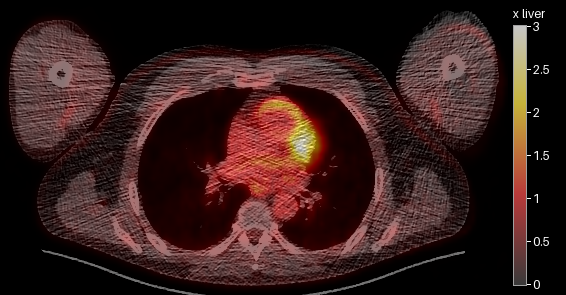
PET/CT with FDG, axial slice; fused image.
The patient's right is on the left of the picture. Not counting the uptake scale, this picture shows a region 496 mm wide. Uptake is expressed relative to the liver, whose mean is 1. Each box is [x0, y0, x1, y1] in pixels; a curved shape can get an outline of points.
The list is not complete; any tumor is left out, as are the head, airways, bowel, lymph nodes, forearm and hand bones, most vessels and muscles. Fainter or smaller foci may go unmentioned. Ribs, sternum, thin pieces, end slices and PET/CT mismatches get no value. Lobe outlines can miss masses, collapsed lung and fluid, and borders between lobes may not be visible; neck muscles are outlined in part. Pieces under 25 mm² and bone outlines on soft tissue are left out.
Chest.
[{"structure": "left lower lobe", "location": "[283, 193, 364, 249]", "uptake": "mean uptake 0.3 times the liver's"}, {"structure": "right lower lobe", "location": "[142, 185, 249, 249]", "uptake": "mean uptake 0.3 times the liver's"}, {"structure": "right middle lobe", "location": "[141, 116, 227, 184]", "uptake": "mean uptake 0.2 times the liver's"}, {"structure": "left upper lobe", "location": "[280, 85, 375, 210]", "uptake": "mean uptake 0.3 times the liver's"}, {"structure": "right upper lobe", "location": "[157, 90, 250, 127] and [139, 162, 170, 196]"}, {"structure": "myocardium", "location": "[301, 137, 312, 151]", "uptake": "peak above 3 times the liver's mean, the top of the scale"}, {"structure": "left atrium", "location": "[246, 163, 278, 181]", "uptake": "mean uptake 1.1 times the liver's"}, {"structure": "right atrium", "location": "[227, 120, 243, 150]", "uptake": "mean uptake 1.0 times the liver's"}, {"structure": "aorta", "location": "[242, 130, 270, 156] and [271, 194, 298, 221]", "uptake": "mean uptake 0.9 times the liver's"}, {"structure": "junction of the right ventricular outflow tract and the main pulmonary artery", "location": "[258, 99, 301, 141]", "uptake": "mean uptake 1.2 times the liver's"}, {"structure": "left deep back muscles", "location": "[261, 248, 298, 270]", "uptake": "mean uptake 0.3 times the liver's"}, {"structure": "right deep back muscles", "location": "[215, 248, 251, 271]", "uptake": "mean uptake 0.3 times the liver's"}, {"structure": "left humerus", "location": "[441, 54, 464, 80]", "uptake": "mean uptake 0.3 times the liver's"}, {"structure": "right humerus", "location": "[48, 61, 73, 87]", "uptake": "mean uptake 0.2 times the liver's"}, {"structure": "left scapula", "location": "[372, 219, 397, 250]"}, {"structure": "right scapula", "location": "[113, 220, 141, 252]"}, {"structure": "sternum", "location": "[234, 71, 272, 86]"}, {"structure": "vertebrae (parts of two levels)", "location": "[259, 232, 271, 241] and [239, 238, 269, 258]"}, {"structure": "right ribs", "location": "[138, 100, 171, 145] and [129, 185, 138, 215] and outline 236,223 239,226 239,232 227,247 215,255 204,255 224,241 231,234 and [147, 234, 171, 255]"}, {"structure": "left ribs", "location": "[339, 97, 368, 130] and [375, 168, 382, 201] and [270, 223, 303, 255] and [341, 228, 365, 253]"}]